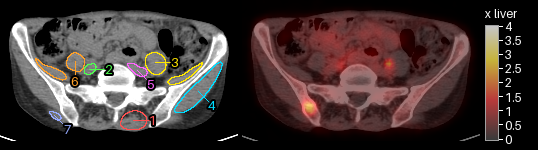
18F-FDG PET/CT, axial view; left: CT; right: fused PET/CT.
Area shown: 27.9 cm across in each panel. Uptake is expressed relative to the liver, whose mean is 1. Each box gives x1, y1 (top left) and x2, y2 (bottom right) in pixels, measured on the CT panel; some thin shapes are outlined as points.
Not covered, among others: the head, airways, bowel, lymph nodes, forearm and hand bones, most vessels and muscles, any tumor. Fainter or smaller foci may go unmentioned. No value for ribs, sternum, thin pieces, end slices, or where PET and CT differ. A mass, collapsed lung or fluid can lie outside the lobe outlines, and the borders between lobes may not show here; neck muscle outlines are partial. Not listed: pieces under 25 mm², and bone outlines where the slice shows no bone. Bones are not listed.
Pelvis.
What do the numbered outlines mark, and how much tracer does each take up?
1: left paraspinal muscles, about 0.3 x liver
2: right iliac vein
3: left psoas and iliacus, about 0.5 x liver
4: left gluteus medius, about 0.3 x liver
5: left iliac vein
6: right psoas and iliacus, about 0.4 x liver
7: right gluteus maximus
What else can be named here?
Left iliac artery: x1=136 y1=57 x2=142 y2=61
Right iliac artery: x1=87 y1=57 x2=95 y2=63
Right paraspinal muscles: x1=80 y1=106 x2=111 y2=128; about 0.3 x liver
Right gluteus medius: outline 16,48 50,90 57,101 57,107 43,101 30,88 15,57; about 0.3 x liver
A focus of increased uptake lies in the right iliac bone, at x1=63 y1=103 x2=70 y2=111; up to 2.5 x liver.